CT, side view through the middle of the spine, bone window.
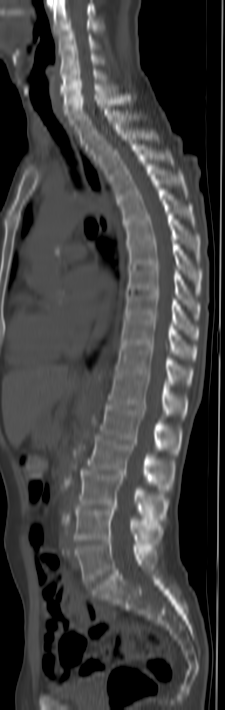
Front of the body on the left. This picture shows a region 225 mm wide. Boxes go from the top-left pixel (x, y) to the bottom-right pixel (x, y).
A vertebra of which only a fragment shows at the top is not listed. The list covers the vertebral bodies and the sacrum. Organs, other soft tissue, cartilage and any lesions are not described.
[{"structure": "C2", "location": "(53, 0) to (70, 34) (only partly shown)"}, {"structure": "C3", "location": "(59, 33) to (75, 49)"}, {"structure": "C4", "location": "(61, 50) to (79, 69)"}, {"structure": "C5", "location": "(62, 70) to (80, 85)"}, {"structure": "C6", "location": "(64, 85) to (80, 104)"}, {"structure": "C7", "location": "(68, 105) to (85, 120)"}, {"structure": "T1", "location": "(77, 120) to (95, 139)"}, {"structure": "T2", "location": "(88, 138) to (108, 155)"}, {"structure": "T3", "location": "(101, 154) to (122, 179)"}, {"structure": "T4", "location": "(114, 175) to (136, 199)"}, {"structure": "T5", "location": "(120, 195) to (144, 219)"}, {"structure": "T6", "location": "(127, 220) to (154, 244)"}, {"structure": "T7", "location": "(129, 244) to (157, 264)"}, {"structure": "T8", "location": "(129, 265) to (157, 289)"}, {"structure": "T9", "location": "(125, 290) to (157, 319)"}, {"structure": "T10", "location": "(121, 320) to (155, 344)"}, {"structure": "T11", "location": "(117, 349) to (151, 374)"}, {"structure": "T12", "location": "(108, 380) to (147, 404)"}, {"structure": "L1", "location": "(101, 405) to (142, 439)"}, {"structure": "L2", "location": "(88, 440) to (133, 469)"}, {"structure": "L3", "location": "(81, 474) to (121, 504)"}, {"structure": "L4", "location": "(76, 505) to (113, 539)"}, {"structure": "L5", "location": "(75, 540) to (114, 579)"}, {"structure": "sacrum and coccyx", "location": "(91, 570) to (198, 699)"}]